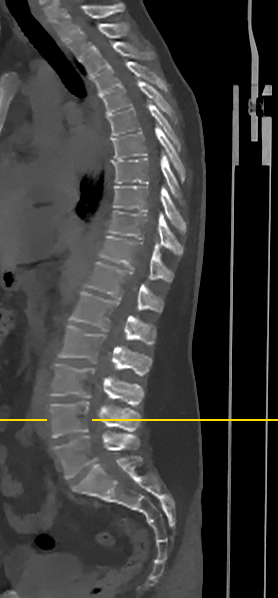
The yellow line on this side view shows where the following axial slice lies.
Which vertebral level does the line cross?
Level: L4.
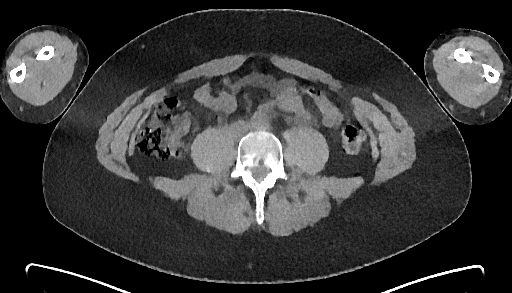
Axial CT, soft-tissue window.
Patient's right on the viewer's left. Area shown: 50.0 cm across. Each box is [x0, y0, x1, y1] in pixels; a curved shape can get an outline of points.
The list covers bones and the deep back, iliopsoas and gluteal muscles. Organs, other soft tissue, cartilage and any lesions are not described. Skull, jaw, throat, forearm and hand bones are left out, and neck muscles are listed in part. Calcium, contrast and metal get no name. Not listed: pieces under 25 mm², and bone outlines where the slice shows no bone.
Labeled structures:
L4 vertebra: [238, 133, 281, 170] and outline 245,173 256,184 261,184 270,174 275,174 274,184 264,194 263,219 260,224 256,221 255,196 242,181 242,174
Left deep back muscles: [268, 183, 328, 233]
Right deep back muscles: [189, 185, 253, 230]
Left psoas: [284, 128, 325, 171]
Right psoas: [192, 128, 236, 170]